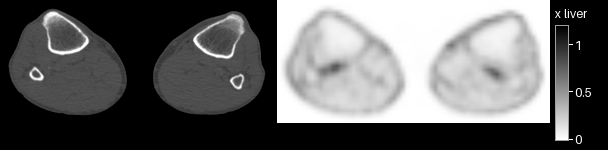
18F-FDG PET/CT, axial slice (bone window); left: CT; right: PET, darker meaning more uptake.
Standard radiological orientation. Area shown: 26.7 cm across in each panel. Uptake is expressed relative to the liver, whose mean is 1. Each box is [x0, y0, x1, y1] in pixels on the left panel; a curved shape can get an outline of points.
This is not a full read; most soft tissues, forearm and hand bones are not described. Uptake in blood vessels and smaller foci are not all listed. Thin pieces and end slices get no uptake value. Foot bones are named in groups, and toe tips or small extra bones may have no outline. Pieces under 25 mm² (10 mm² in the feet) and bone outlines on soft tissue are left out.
Lower legs.
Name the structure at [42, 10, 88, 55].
Right tibia, mean uptake 0.1 times the liver's.
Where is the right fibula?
At [29, 66, 43, 81].
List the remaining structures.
Left fibula: [229, 73, 244, 89]
Left tibia: [193, 14, 244, 59]; mean uptake 0.1 times the liver's